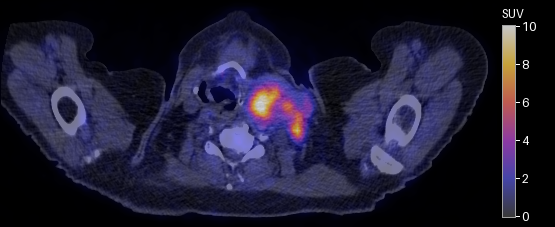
PET/CT with FDG, transverse slice; PET fused with CT.
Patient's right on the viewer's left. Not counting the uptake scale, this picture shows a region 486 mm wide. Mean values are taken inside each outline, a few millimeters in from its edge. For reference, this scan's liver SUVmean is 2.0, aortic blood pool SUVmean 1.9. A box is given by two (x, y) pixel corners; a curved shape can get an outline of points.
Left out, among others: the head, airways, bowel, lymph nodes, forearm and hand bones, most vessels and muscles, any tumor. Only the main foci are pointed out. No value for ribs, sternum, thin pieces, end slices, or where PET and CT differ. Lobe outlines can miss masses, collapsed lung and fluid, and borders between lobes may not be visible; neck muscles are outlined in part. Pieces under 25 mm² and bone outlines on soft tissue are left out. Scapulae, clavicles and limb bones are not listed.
Level of the middle cervical spine.
Left deep back muscles (part), (241, 159)-(270, 186), SUVmean about 1.1. Right deep back muscles (part) (194, 156)-(223, 182): SUVmean about 1.0. Cervical vertebrae (parts of two levels), (221, 124)-(252, 150) and (259, 134)-(268, 140) and (204, 141)-(221, 156) and (241, 141)-(251, 150) and (242, 146)-(263, 160), SUVmean about 1.7.
An area of increased uptake lies at the level of the middle of the neck, far left of the midline, covering (247, 81)-(311, 141); peak over SUV 10, where the scale ends.